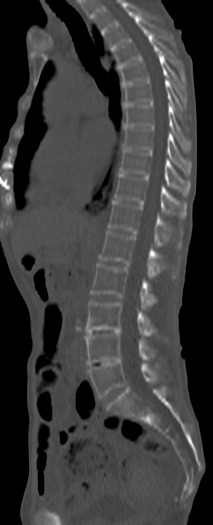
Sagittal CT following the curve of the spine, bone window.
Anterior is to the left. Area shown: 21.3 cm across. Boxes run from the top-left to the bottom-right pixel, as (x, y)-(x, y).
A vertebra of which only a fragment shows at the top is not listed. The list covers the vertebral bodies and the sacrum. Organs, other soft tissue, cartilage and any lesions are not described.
Vertebral bodies, top to bottom:
- T2: (82, 0)-(101, 14) (cut by the top edge)
- T3: (95, 12)-(112, 30)
- T4: (105, 27)-(126, 46)
- T5: (114, 43)-(138, 65)
- T6: (121, 63)-(147, 83)
- T7: (125, 84)-(151, 104)
- T8: (126, 105)-(152, 125)
- T9: (124, 129)-(152, 149)
- T10: (121, 153)-(151, 173)
- T11: (116, 176)-(147, 200)
- T12: (108, 204)-(141, 230)
- L1: (102, 233)-(133, 261)
- L2: (92, 264)-(126, 295)
- L3: (88, 303)-(121, 329)
- L4: (86, 333)-(120, 362)
- L5: (90, 361)-(125, 395)
- Sacrum and coccyx: (106, 387)-(199, 500)